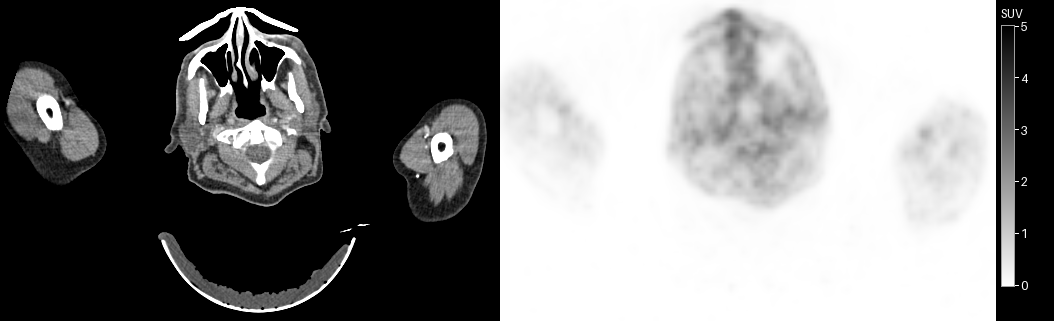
FDG PET/CT, axial slice; CT on the left, PET in inverted gray scale on the right.
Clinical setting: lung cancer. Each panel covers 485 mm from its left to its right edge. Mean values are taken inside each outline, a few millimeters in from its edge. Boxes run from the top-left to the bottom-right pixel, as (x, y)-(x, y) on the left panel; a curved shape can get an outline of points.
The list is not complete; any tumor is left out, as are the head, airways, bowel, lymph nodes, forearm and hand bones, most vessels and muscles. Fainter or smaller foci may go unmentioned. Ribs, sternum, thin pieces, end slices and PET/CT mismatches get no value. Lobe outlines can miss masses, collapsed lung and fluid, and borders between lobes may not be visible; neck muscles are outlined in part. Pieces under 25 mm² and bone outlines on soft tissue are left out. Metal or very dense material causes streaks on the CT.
Level of the upper cervical spine.
Outlined structures:
- Left humerus: (431, 132)-(452, 163); SUVmean about 0.5
- Right humerus: (37, 95)-(62, 130); SUVmean about 0.5
- Cervical vertebrae (parts of two levels): (217, 121)-(280, 146) and (288, 129)-(296, 134) and (251, 129)-(262, 142) and (254, 163)-(267, 183)